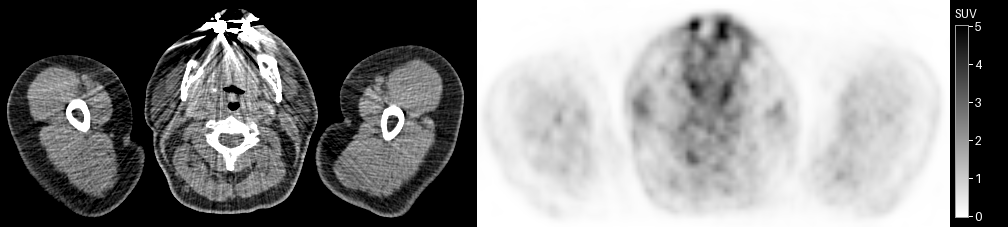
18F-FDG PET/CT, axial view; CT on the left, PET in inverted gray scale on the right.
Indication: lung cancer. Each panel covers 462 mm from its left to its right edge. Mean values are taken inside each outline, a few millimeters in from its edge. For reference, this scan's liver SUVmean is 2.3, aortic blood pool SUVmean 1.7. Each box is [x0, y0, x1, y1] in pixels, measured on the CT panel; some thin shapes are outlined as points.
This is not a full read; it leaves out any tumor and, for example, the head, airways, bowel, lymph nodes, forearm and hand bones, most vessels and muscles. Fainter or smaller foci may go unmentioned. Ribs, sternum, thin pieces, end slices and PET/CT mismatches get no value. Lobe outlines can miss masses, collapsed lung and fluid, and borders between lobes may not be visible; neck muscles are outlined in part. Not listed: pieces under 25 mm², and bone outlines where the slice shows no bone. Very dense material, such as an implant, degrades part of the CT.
Level of the upper cervical spine.
Outlined structures:
Left humerus: [381, 105, 403, 140]; SUVmean 1.0
Right humerus: [66, 99, 89, 131]; SUVmean 1.3
Cervical vertebra: [207, 117, 258, 170]; SUVmean 2.4
A focus of increased uptake lies at the level of the upper neck, over 4 cm in front of the spine, at [211, 19, 222, 31]; peak above SUV 5, the top of the scale. There is a focus of increased uptake at the level of the upper neck, over 4 cm in front of the spine (peak above SUV 5, the top of the scale), at [237, 19, 253, 43]. Focal uptake at the level of the upper neck, right of the midline, in front of the spine, at [209, 76, 228, 98]: peak SUV 4.6 in this picture. There is a focus of increased uptake at the level of the upper neck, over 4 cm in front of the spine, near the midline (peak SUV 3.7 in this picture), at [227, 45, 237, 58]. A focus of increased uptake lies at the level of the upper neck, right of the midline, next to the spine, at [211, 153, 217, 161]; peak SUV 3.2 in this picture.